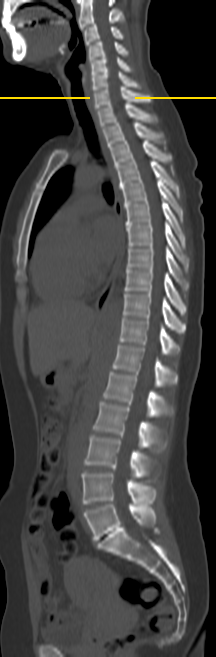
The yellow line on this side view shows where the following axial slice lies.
The slice is at C7.
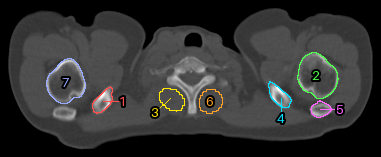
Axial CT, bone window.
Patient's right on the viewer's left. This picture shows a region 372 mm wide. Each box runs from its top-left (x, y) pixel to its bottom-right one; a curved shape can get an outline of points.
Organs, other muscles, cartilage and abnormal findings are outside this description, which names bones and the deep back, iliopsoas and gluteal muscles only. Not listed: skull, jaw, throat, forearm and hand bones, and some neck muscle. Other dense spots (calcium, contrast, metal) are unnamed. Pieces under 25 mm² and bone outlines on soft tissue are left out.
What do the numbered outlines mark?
1: right clavicle
2: left humerus
3: right paraspinal muscles (part)
4: left clavicle
5: left scapula
6: left paraspinal muscles (part)
7: right humerus
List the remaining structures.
C7: outline (185, 57) (198, 58) (207, 65) (202, 73) (179, 73) (179, 79) (186, 85) (196, 85) (206, 75) (215, 77) (196, 94) (195, 113) (188, 113) (185, 92) (166, 80) (174, 73) (172, 67) (164, 74) (151, 73) (151, 69) (167, 68) and (211, 66) to (225, 68)
Part of T1: (220, 80) to (225, 85)
Right scapula: (53, 102) to (75, 120)